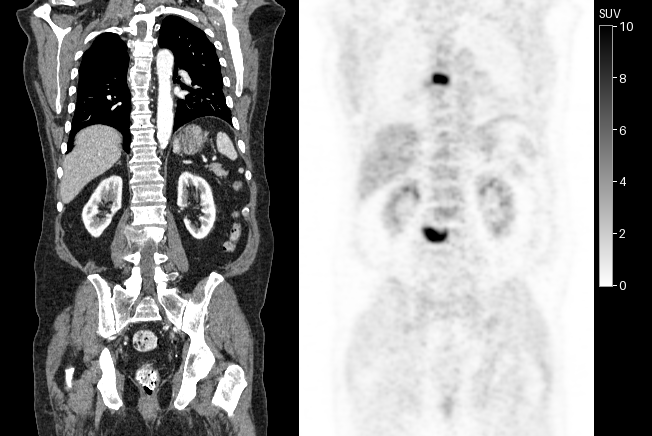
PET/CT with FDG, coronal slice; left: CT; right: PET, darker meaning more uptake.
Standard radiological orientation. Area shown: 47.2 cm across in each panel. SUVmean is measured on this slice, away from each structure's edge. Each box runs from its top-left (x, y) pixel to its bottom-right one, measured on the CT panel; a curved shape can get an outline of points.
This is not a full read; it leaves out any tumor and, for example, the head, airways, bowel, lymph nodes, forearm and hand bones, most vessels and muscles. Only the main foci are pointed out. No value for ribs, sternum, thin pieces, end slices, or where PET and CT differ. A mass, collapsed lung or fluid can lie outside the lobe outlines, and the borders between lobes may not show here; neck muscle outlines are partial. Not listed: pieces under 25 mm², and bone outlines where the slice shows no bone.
The plane lies in the back part of the trunk.
On this slice:
- Right adrenal gland: (117, 161) to (120, 164)
- Left kidney: (177, 172) to (214, 239); SUVmean 2.5
- Right kidney: (82, 176) to (121, 237); SUVmean 2.7
- Liver: (60, 124) to (121, 203); SUVmean 2.4
- Left lower lobe: (173, 75) to (230, 130) and (173, 64) to (180, 74); SUVmean 0.6
- Right lower lobe: (67, 66) to (130, 151); SUVmean 0.6
- Left upper lobe: (158, 15) to (221, 77); SUVmean 0.5
- Right upper lobe: (79, 32) to (128, 72); SUVmean 0.5
- Pancreas: (208, 163) to (224, 175); SUVmean 1.6
- Spleen: (216, 131) to (237, 159) and (173, 139) to (179, 151); SUVmean 1.4
- Stomach: (178, 124) to (205, 153); SUVmean 1.9
- Aorta: (156, 49) to (172, 147); SUVmean 1.8
- Portal and splenic vein: (211, 157) to (215, 160)
- Pulmonary artery: (184, 74) to (190, 81)
- Left deep back muscles: (144, 0) to (160, 8)
- Right deep back muscles: (117, 0) to (132, 20); SUVmean 1.3
- Right gluteus maximus: (49, 308) to (67, 371) and (64, 414) to (72, 430) and (54, 388) to (60, 400); SUVmean 0.9
- Left gluteus medius: (208, 283) to (248, 359); SUVmean 1.1
- Right gluteus medius: (71, 280) to (97, 342); SUVmean 0.9
- Left gluteus minimus: (209, 341) to (223, 359)
- Left psoas: (166, 208) to (186, 269); SUVmean 0.9
- Left iliacus: (191, 287) to (200, 299)
- Right psoas: (112, 206) to (128, 263); SUVmean 1.0
- Left ilium, acetabulum and ischium: outline (211, 272) (223, 277) (223, 280) (219, 281) (208, 300) (202, 321) (203, 339) (212, 353) (213, 361) (208, 367) (205, 376) (195, 382) (193, 397) (185, 406) (178, 408) (173, 406) (173, 402) (180, 391) (184, 364) (191, 344) (189, 334) (181, 329) (183, 315) (189, 300) (194, 304) (199, 304) (204, 299) (206, 283); SUVmean 1.2
- Right ilium: (87, 274) to (114, 337); SUVmean 1.4
- Right hip bone: (97, 347) to (121, 408); SUVmean 1.1
- Sacrum: (111, 285) to (138, 331) and (157, 286) to (186, 327) and (131, 298) to (160, 320); SUVmean 1.6
- Right clavicle: (51, 0) to (73, 4)
- Left femur: (211, 364) to (246, 415); SUVmean 0.7
- Right femur: (65, 368) to (72, 386)
- Left scapula: outline (205, 0) (234, 0) (236, 3) (232, 8) (232, 23) (237, 30) (242, 65) (239, 95) (236, 94) (236, 72) (224, 18) (217, 8) (206, 4); SUVmean 1.0
- Right scapula: outline (43, 4) (48, 4) (48, 16) (54, 24) (61, 28) (69, 27) (69, 30) (61, 39) (58, 52) (58, 112) (56, 110) (58, 40) (48, 21) (34, 13) (35, 9); SUVmean 0.7
- Vertebrae (parts of 17 levels): (134, 3) to (144, 10) and outline (159, 6) (163, 6) (163, 8) (160, 13) (153, 17) (153, 22) (140, 17) (129, 25) (129, 21) (134, 15) (151, 13) and (143, 22) to (153, 40) and (124, 24) to (136, 34) and (133, 41) to (152, 55) and (131, 58) to (151, 72) and (131, 73) to (149, 85) and (133, 86) to (147, 98) and (133, 101) to (149, 113) and (131, 114) to (152, 127) and (131, 129) to (155, 145) and (129, 146) to (160, 162) and (129, 165) to (163, 181) and (131, 184) to (165, 201) and (131, 206) to (165, 224) and (131, 227) to (163, 243) and (126, 253) to (139, 263) and (154, 253) to (166, 262) and (126, 268) to (140, 284) and (154, 268) to (177, 280); SUVmean 2.3 outside the foci
- Right ribs: (108, 27) to (122, 33) and (84, 32) to (97, 42) and (128, 40) to (132, 47) and (74, 51) to (81, 59) and (71, 69) to (76, 78) and (70, 86) to (74, 94) and (68, 103) to (73, 112) and (65, 121) to (69, 132) and (61, 143) to (66, 152) and (57, 167) to (61, 177) and (57, 202) to (61, 210)
- Left ribs: outline (167, 6) (187, 11) (193, 14) (197, 21) (179, 13) (164, 12) (164, 8) and (154, 24) to (158, 29) and (205, 29) to (213, 36) and (153, 39) to (155, 45) and (214, 41) to (221, 49) and (219, 58) to (226, 65) and (224, 77) to (228, 85) and (227, 96) to (232, 106) and (232, 118) to (238, 128) and (238, 140) to (243, 151) and (246, 171) to (250, 179) and (244, 208) to (248, 210)
On PET there is increased uptake at (181, 188) to (184, 192) and (190, 182) to (192, 185), in or next to the left kidney (highest among them: peak SUV 4.6 in this picture). On PET there is increased uptake at (104, 186) to (110, 191) and (114, 188) to (119, 197), in or next to the right kidney (highest among them: peak SUV 5.5 in this picture).
A focus of increased uptake lies at the edge of the spine, at (123, 226) to (148, 242); peak above SUV 10, the top of the scale. Focal uptake at the edge of the spine, at (126, 71) to (150, 85): peak above SUV 10, the top of the scale. A focus of increased uptake lies in the spine, at (145, 211) to (147, 214); peak SUV 4.2 in this picture.